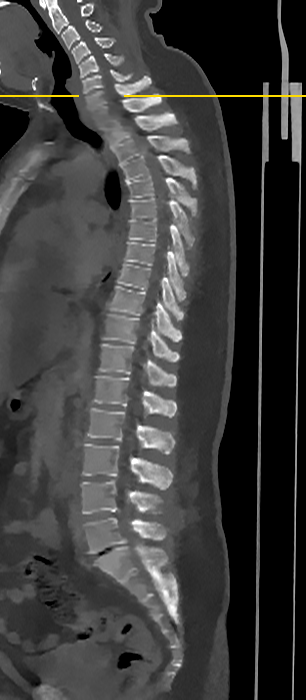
Sagittal CT along the spine; the yellow line, broken over the vertebra, marks the level of the next picture.
Level: C7.
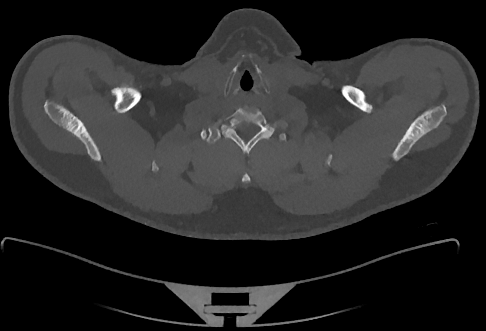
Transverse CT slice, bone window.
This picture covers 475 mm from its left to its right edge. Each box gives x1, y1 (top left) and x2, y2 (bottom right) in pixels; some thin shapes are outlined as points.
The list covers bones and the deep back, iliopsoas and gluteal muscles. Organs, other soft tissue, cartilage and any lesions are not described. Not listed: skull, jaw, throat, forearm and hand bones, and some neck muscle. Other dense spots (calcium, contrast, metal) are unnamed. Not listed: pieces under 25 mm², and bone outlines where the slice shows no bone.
The C7 vertebra is at outline 246,105 265,116 267,124 281,121 285,122 285,128 273,128 271,137 249,147 249,142 261,131 260,126 233,124 229,118 221,121 and x1=226 y1=132 x2=243 y2=146. Part of T1: x1=207 y1=125 x2=234 y2=143 and x1=278 y1=133 x2=286 y2=143 and x1=241 y1=170 x2=251 y2=183. Right rib 1: x1=200 y1=130 x2=206 y2=138. Left clavicle: x1=339 y1=84 x2=372 y2=111. Right clavicle: x1=110 y1=86 x2=143 y2=112. Left scapula at outline 435,98 446,107 443,120 425,132 403,157 390,160 411,122 423,115 428,101 and x1=325 y1=159 x2=329 y2=166. The right scapula is at outline 55,96 59,96 63,106 85,125 102,156 102,164 90,157 86,145 44,109 44,104. Left paraspinal muscles (part): x1=252 y1=142 x2=285 y2=183. Right paraspinal muscles (part) at x1=208 y1=142 x2=239 y2=181.